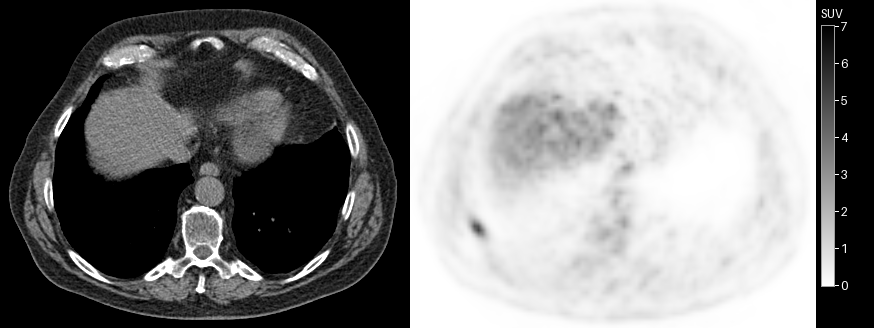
[18F]FDG PET/CT, transverse slice; left: CT; right: PET, darker meaning more uptake.
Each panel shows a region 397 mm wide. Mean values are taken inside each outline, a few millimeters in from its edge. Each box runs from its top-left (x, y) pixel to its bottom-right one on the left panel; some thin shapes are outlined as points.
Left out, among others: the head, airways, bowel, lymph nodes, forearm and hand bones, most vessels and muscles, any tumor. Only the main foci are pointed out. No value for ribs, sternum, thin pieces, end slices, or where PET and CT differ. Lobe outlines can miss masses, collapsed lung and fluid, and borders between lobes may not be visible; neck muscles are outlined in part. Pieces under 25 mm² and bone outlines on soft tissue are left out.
Lower chest and upper abdomen.
Liver (85, 88) to (195, 171): SUVmean 2.4. The left lower lobe is at (233, 133) to (349, 272), SUVmean 0.2. The right lower lobe is at (53, 99) to (192, 277), SUVmean 0.4. Right middle lobe at (87, 76) to (106, 100). Left upper lobe: (328, 128) to (338, 134). The myocardium is at (231, 99) to (292, 163), SUVmean 0.6. The right ventricle is at (213, 87) to (278, 124), SUVmean 0.5. Aorta (194, 176) to (224, 206): SUVmean 1.1. Inferior vena cava, (162, 139) to (193, 163), SUVmean 1.9. Left deep back muscles (207, 273) to (255, 298): SUVmean 0.8. Right deep back muscles, (147, 273) to (195, 297), SUVmean 0.7. Vertebrae (parts of two levels), (170, 207) to (233, 278) and (196, 273) to (204, 292), SUVmean 1.4. Right ribs at (54, 108) to (70, 137) and (45, 181) to (53, 209) and (70, 252) to (112, 283) and (145, 258) to (173, 279). Left ribs: (347, 125) to (358, 157) and (342, 193) to (354, 220) and (284, 252) to (327, 281) and (233, 260) to (260, 279).